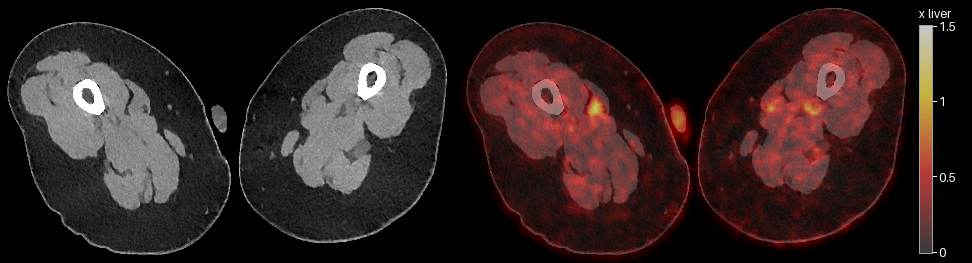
FDG PET/CT, axial slice; CT on the left, PET fused with CT on the right.
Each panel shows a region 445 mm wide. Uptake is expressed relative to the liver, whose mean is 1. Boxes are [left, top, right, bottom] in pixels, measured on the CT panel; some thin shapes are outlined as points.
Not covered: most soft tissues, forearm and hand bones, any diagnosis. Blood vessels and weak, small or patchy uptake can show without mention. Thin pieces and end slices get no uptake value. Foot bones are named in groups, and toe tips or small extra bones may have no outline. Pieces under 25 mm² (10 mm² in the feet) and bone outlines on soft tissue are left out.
The slice passes through the thighs.
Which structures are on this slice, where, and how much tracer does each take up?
Left femur [357, 63, 386, 99]: mean uptake 0.2 times the liver's. Right femur [73, 78, 104, 114]: mean uptake 0.2 times the liver's.